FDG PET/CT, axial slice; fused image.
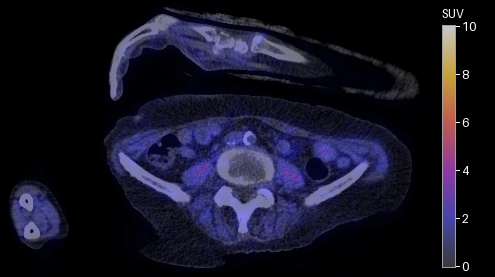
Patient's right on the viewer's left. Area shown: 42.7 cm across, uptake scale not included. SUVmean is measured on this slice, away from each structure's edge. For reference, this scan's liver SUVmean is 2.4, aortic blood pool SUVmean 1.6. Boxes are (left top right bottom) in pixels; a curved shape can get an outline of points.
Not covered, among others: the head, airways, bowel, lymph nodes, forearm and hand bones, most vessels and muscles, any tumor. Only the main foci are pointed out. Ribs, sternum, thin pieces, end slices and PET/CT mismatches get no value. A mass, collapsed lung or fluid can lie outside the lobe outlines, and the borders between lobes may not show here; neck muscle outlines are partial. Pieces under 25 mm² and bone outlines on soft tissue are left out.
Level of the iliac crests.
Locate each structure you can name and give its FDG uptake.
[{"structure": "left common iliac artery", "location": "(244 133 255 144)"}, {"structure": "right common iliac artery", "location": "(224 132 246 144)"}, {"structure": "left deep back muscles", "location": "(251 202 299 238)", "uptake": "SUVmean about 1.1"}, {"structure": "right deep back muscles", "location": "(191 199 236 241)", "uptake": "SUVmean about 1.2"}, {"structure": "left psoas", "location": "(277 159 301 186)", "uptake": "SUVmean about 2.5"}, {"structure": "right psoas", "location": "(184 161 213 184)", "uptake": "SUVmean about 2.4"}, {"structure": "left ilium", "location": "outline 364,161 367,166 360,177 340,192 310,206 304,204 305,199 319,188 343,178", "uptake": "SUVmean about 1.2"}, {"structure": "right ilium", "location": "outline 120,152 150,175 176,185 189,196 189,200 184,203 176,201 131,175 120,163", "uptake": "SUVmean about 1.4"}, {"structure": "vertebrae (parts of two levels)", "location": "outline 231,150 236,152 227,159 226,174 237,181 243,179 247,181 246,184 228,180 217,171 217,162 220,156 and (257 155 273 178) and (214 187 230 203) and (257 188 273 203) and outline 227,193 240,204 263,196 269,206 254,208 247,219 246,231 240,232 236,210 230,204 217,204", "uptake": "SUVmean about 1.7"}]